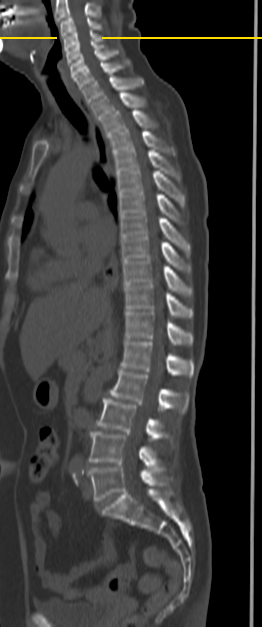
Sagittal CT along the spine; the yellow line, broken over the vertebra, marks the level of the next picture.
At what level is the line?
The line crosses the C4 vertebral body.
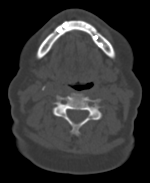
CT, axial slice, bone window.
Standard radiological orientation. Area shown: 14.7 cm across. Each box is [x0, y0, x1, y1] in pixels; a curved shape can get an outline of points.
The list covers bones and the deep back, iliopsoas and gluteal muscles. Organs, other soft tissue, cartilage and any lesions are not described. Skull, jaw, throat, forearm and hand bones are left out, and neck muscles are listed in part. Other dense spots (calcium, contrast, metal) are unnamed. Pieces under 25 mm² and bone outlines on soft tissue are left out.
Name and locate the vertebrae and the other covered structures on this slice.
C4: [53, 96, 101, 135]